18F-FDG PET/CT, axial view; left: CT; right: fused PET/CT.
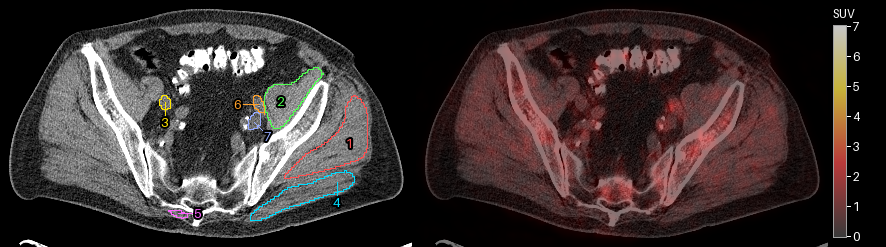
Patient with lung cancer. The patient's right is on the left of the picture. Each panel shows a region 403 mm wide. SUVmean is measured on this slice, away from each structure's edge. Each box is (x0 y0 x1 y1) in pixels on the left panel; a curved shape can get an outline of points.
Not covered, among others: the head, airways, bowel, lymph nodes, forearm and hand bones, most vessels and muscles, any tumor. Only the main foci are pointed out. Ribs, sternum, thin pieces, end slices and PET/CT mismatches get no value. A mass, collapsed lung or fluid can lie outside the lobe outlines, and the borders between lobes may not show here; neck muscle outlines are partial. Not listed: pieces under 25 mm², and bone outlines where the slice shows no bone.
Pelvis.
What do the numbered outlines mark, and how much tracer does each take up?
1: left gluteus medius, mean SUV 0.8
2: left iliopsoas muscle, mean SUV 0.7
3: right iliac vein
4: left gluteus maximus, mean SUV 0.6
5: right paraspinal muscles
6: left iliac artery
7: left iliac vein
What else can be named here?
Right iliac artery: (174 107 186 117)
Right gluteus maximus: outline 51,147 80,153 132,184 146,199 150,212 137,211 103,192 48,174 42,165 42,156; mean SUV 0.5
Right gluteus medius: outline 64,67 70,67 75,73 73,105 76,111 97,135 123,155 123,165 113,165 81,149 57,145 45,137 42,118 54,79; mean SUV 0.8
Left gluteus minimus: outline 336,87 344,87 352,95 341,110 334,131 315,148 294,154 294,150 321,125 331,92; mean SUV 0.8
Right gluteus minimus: outline 77,59 86,66 90,98 112,130 113,140 97,131 79,103 74,66; mean SUV 0.8
Right iliopsoas muscle: (102 52 161 117); mean SUV 0.7
Left iliac bone: outline 319,81 326,82 327,92 317,129 290,153 263,194 251,205 251,183 258,165 259,149 265,139 287,125; mean SUV 1.2
Right iliac bone: outline 85,44 90,44 100,56 116,98 140,129 147,169 146,188 137,185 116,133 94,103 90,64 82,52; mean SUV 1.2
Sacrum: outline 147,144 163,158 166,164 164,183 176,192 182,188 184,179 196,176 213,179 216,189 227,192 238,180 234,167 255,147 257,151 246,203 233,214 218,209 205,212 198,225 193,225 194,218 189,211 162,205 151,194 145,155; mean SUV 0.9